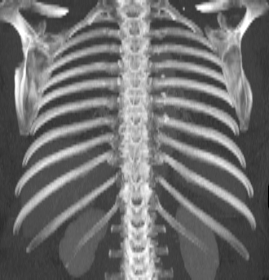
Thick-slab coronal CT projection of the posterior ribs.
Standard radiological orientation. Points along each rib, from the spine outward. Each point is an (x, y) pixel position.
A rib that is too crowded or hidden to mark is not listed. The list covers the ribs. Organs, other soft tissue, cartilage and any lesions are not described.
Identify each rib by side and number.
Right 1st rib: (102, 6)
Left 1st rib: (161, 5)
Right 2nd rib: (103, 17)
Left 2nd rib: (162, 15) (184, 22)
Right 3rd rib: (105, 31) (84, 36) (65, 47)
Left 3rd rib: (163, 31) (184, 33) (205, 42)
Right 4th rib: (106, 46) (85, 52) (64, 60)
Left 4th rib: (164, 47) (185, 50) (206, 55)
Right 5th rib: (106, 66) (85, 69) (64, 75)
Left 5th rib: (164, 64) (185, 66) (206, 71)
Right 6th rib: (105, 83) (84, 85) (64, 90)
Left 6th rib: (164, 82) (185, 83) (205, 87)
Right 7th rib: (105, 101) (85, 105) (64, 109)
Left 7th rib: (164, 100) (185, 103) (205, 109)
Right 8th rib: (106, 120) (85, 125) (64, 130)
Left 8th rib: (164, 120) (185, 127) (206, 133)
Right 9th rib: (106, 137) (85, 146) (65, 154)
Left 9th rib: (164, 139) (185, 149) (206, 157)
Right 10th rib: (106, 156) (86, 168) (65, 178)
Left 10th rib: (165, 157) (186, 173) (207, 185)
Right 11th rib: (107, 183) (87, 200) (67, 214)
Left 11th rib: (166, 184) (187, 204) (208, 222)
Right 12th rib: (108, 215) (88, 234) (68, 259)
Left 12th rib: (166, 216) (188, 234) (209, 253)